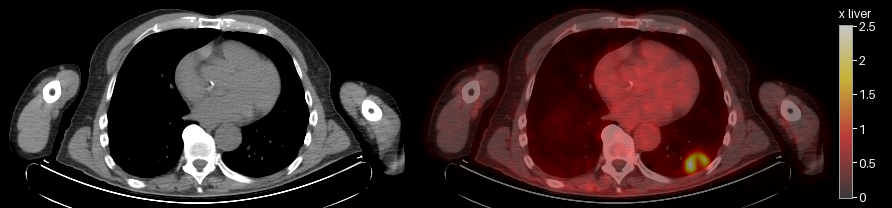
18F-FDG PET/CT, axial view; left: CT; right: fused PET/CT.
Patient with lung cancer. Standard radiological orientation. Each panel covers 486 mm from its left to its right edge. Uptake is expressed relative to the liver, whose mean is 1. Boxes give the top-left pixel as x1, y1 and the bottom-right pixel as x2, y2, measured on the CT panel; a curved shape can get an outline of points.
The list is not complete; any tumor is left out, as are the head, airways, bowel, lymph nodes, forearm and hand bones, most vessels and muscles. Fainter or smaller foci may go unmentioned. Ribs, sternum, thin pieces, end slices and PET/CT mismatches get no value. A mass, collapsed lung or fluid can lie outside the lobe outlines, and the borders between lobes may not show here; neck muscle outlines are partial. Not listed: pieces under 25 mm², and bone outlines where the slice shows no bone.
The slice passes through the chest.
On this slice:
- Left lower lobe: x1=222 y1=120 x2=305 y2=176; mean uptake 0.4 times the liver's
- Right lower lobe: x1=107 y1=101 x2=188 y2=178; mean uptake 0.4 times the liver's
- Right middle lobe: x1=109 y1=42 x2=198 y2=114; mean uptake 0.3 times the liver's
- Left upper lobe: outline 228,31 268,36 287,52 300,80 309,115 305,132 270,125 261,120 275,107 283,92 279,67 259,48 239,39 226,37 225,33; mean uptake 0.3 times the liver's
- Right upper lobe: x1=129 y1=29 x2=219 y2=53
- Myocardium: outline 255,61 265,61 276,68 280,79 280,92 268,111 251,116 249,111 261,106 272,92 271,75 264,68 258,68 243,78 236,77 234,73
- Left atrium: x1=196 y1=92 x2=247 y2=119; mean uptake 0.8 times the liver's
- Right atrium: x1=175 y1=52 x2=204 y2=99; mean uptake 0.8 times the liver's
- Left ventricle: x1=228 y1=69 x2=272 y2=110; mean uptake 0.7 times the liver's
- Right ventricle: x1=220 y1=42 x2=257 y2=70; mean uptake 0.7 times the liver's
- Aorta: x1=215 y1=125 x2=241 y2=151 and x1=202 y1=66 x2=220 y2=80; mean uptake 0.8 times the liver's
- Left deep back muscles: x1=204 y1=176 x2=239 y2=190; mean uptake 0.4 times the liver's
- Right deep back muscles: x1=162 y1=175 x2=195 y2=189; mean uptake 0.6 times the liver's
- Left humerus: x1=362 y1=100 x2=381 y2=120; mean uptake 0.2 times the liver's
- Right humerus: x1=43 y1=80 x2=60 y2=102; mean uptake 0.2 times the liver's
- Sternum: x1=196 y1=18 x2=223 y2=28
- Vertebrae (parts of two levels): x1=184 y1=129 x2=215 y2=171 and x1=183 y1=168 x2=209 y2=183
- Right ribs: x1=134 y1=26 x2=157 y2=43 and x1=107 y1=77 x2=115 y2=99 and x1=100 y1=115 x2=106 y2=129 and x1=101 y1=134 x2=108 y2=146 and x1=105 y1=156 x2=114 y2=168 and x1=128 y1=180 x2=144 y2=187
- Left ribs: x1=260 y1=29 x2=266 y2=33 and x1=293 y1=59 x2=301 y2=77 and x1=305 y1=91 x2=311 y2=106 and x1=309 y1=112 x2=316 y2=125 and x1=304 y1=133 x2=310 y2=145 and x1=288 y1=157 x2=301 y2=173 and outline 217,157 219,157 221,162 229,170 249,181 241,181 225,174 216,163
A focus of increased uptake lies in the left lung field, in or next to the left lower lobe, at x1=266 y1=154 x2=289 y2=172; peak over 2.5 x liver, where the scale ends.